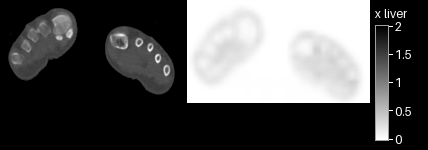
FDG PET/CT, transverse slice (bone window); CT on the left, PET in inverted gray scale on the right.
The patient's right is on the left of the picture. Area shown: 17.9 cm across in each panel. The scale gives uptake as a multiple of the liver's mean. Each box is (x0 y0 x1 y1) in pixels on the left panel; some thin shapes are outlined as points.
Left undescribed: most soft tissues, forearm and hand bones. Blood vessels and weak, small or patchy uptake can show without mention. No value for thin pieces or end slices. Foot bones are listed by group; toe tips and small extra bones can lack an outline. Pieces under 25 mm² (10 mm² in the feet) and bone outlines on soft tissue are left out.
The slice passes through the ankles or feet.
On this slice:
Left metatarsals: (110 31 128 49) and (134 37 143 47) and (163 64 170 76) and (154 53 161 63) and (146 43 153 52); about 0.1 x liver
Right metatarsals: (22 12 72 52) and (13 52 21 64); about 0.1 x liver